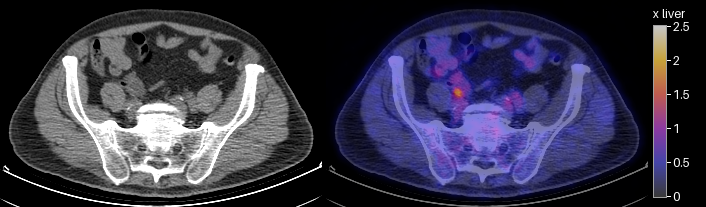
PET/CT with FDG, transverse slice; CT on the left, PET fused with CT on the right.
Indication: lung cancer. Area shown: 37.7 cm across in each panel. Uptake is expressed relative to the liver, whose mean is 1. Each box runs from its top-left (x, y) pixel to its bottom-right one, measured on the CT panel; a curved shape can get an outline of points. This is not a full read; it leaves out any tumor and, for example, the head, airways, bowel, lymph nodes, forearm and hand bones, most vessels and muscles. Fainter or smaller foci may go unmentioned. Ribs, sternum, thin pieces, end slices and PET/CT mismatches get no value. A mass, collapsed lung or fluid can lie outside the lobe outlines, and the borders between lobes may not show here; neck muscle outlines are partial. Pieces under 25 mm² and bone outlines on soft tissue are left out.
The slice passes through the pelvis.
On this slice:
Left iliac artery: (183, 93) to (195, 109)
Right iliac artery: (125, 91) to (136, 109)
Left iliac vein: (170, 97) to (187, 115)
Right iliac vein: (129, 101) to (138, 113)
Left deep back muscles: (162, 176) to (184, 186)
Right deep back muscles: (130, 172) to (151, 185); mean uptake 0.3 times the liver's
Left gluteus maximus: outline (259, 151) (267, 153) (259, 162) (219, 178) (213, 177) (216, 170)
Right gluteus maximus: outline (55, 147) (89, 161) (100, 170) (101, 175) (98, 176) (61, 158) (53, 151)
Left gluteus medius: outline (270, 83) (276, 86) (285, 104) (283, 135) (275, 141) (253, 146) (235, 158) (220, 163) (219, 155) (227, 143) (260, 115); mean uptake 0.4 times the liver's
Right gluteus medius: outline (47, 81) (51, 82) (57, 110) (94, 144) (97, 150) (96, 159) (82, 156) (49, 139) (41, 131) (36, 105) (41, 87); mean uptake 0.3 times the liver's
Left gluteus minimus: outline (260, 78) (263, 79) (265, 90) (258, 112) (243, 125) (253, 111)
Right gluteus minimus: outline (59, 72) (63, 75) (66, 100) (77, 123) (65, 115) (57, 102) (56, 76)
Left iliopsoas: (195, 70) to (247, 124); mean uptake 0.3 times the liver's
Right psoas: (101, 84) to (125, 110); mean uptake 0.4 times the liver's
Right iliacus: outline (79, 76) (84, 78) (88, 102) (107, 112) (106, 119) (94, 121) (86, 114) (79, 95); mean uptake 0.3 times the liver's
Left ilium: outline (249, 64) (256, 64) (263, 69) (256, 77) (252, 110) (226, 138) (210, 172) (199, 182) (192, 183) (186, 175) (196, 154) (204, 145) (207, 124) (222, 127) (234, 118) (244, 97) (247, 83) (245, 67); mean uptake 0.5 times the liver's
Right ilium: outline (66, 56) (76, 59) (78, 97) (84, 113) (96, 123) (111, 122) (110, 136) (128, 174) (118, 184) (107, 175) (96, 142) (69, 105) (63, 64); mean uptake 0.5 times the liver's
Sacrum: (111, 114) to (206, 181); mean uptake 0.6 times the liver's
Vertebra: (141, 104) to (179, 112)